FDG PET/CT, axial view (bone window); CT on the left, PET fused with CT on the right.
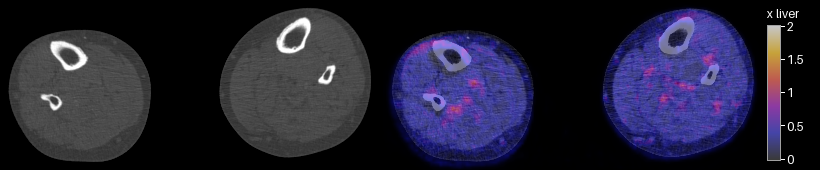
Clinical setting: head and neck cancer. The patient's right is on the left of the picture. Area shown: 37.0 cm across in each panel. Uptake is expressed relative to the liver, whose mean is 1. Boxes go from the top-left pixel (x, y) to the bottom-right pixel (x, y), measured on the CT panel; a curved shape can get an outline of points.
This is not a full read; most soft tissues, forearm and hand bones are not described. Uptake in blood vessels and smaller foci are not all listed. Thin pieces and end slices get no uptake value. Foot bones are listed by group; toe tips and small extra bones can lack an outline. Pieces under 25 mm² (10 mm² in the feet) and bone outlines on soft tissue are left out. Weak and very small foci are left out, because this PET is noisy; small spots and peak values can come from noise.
Lower legs.
The left fibula is at (318, 64) to (335, 85). The right fibula is at (40, 93) to (62, 110), mean uptake 0.4 times the liver's. Left tibia, (275, 17) to (311, 54), mean uptake 0.2 times the liver's. Right tibia, (49, 40) to (87, 71), mean uptake 0.2 times the liver's.